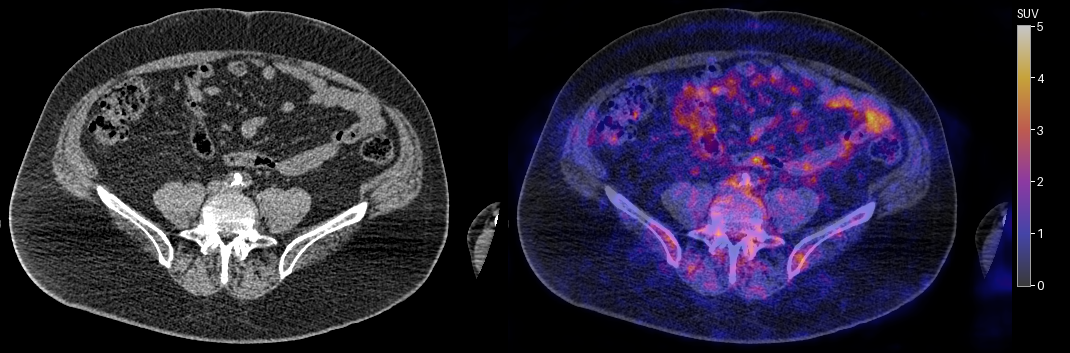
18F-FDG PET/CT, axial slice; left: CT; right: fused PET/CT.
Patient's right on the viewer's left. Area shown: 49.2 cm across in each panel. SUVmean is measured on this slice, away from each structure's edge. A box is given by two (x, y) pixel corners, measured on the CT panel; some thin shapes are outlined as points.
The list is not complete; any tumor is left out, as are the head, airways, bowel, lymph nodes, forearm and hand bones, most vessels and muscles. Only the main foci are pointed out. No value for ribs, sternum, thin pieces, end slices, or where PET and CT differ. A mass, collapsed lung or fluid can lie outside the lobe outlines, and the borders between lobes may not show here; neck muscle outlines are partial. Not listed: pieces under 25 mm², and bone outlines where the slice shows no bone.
Lower abdomen, at the iliac crests.
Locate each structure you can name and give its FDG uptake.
On this slice:
- Left common iliac artery: (240, 173)-(252, 186)
- Right common iliac artery: (224, 172)-(239, 185)
- Left common iliac vein: (224, 186)-(240, 191)
- Right common iliac vein: (207, 181)-(223, 192)
- Left paraspinal muscles: (232, 260)-(274, 297); mean SUV 1.3
- Right paraspinal muscles: (176, 249)-(219, 293); mean SUV 1.5
- Left gluteus medius: (296, 227)-(357, 268); mean SUV 0.9
- Right gluteus medius: outline (109, 212) (142, 230) (151, 241) (154, 253) (151, 256) (144, 253) (134, 240) (115, 228) (107, 219); mean SUV 0.9
- Left psoas muscle: (260, 189)-(306, 229); mean SUV 1.3
- Right psoas muscle: (155, 183)-(203, 223); mean SUV 1.1
- Left iliac bone: outline (362, 201) (366, 201) (366, 210) (360, 219) (311, 243) (291, 271) (281, 279) (280, 260) (295, 238) (321, 227); mean SUV 1.6
- Right iliac bone: outline (96, 184) (162, 231) (172, 248) (170, 267) (159, 262) (155, 245) (139, 227) (100, 198); mean SUV 1.6
- Vertebra: outline (207, 206) (251, 213) (254, 220) (251, 228) (275, 241) (271, 245) (249, 249) (243, 259) (240, 244) (233, 243) (226, 263) (226, 282) (221, 280) (223, 258) (220, 243) (217, 240) (210, 243) (204, 253) (195, 240) (181, 236) (184, 230) (204, 223) (203, 209); mean SUV 1.9